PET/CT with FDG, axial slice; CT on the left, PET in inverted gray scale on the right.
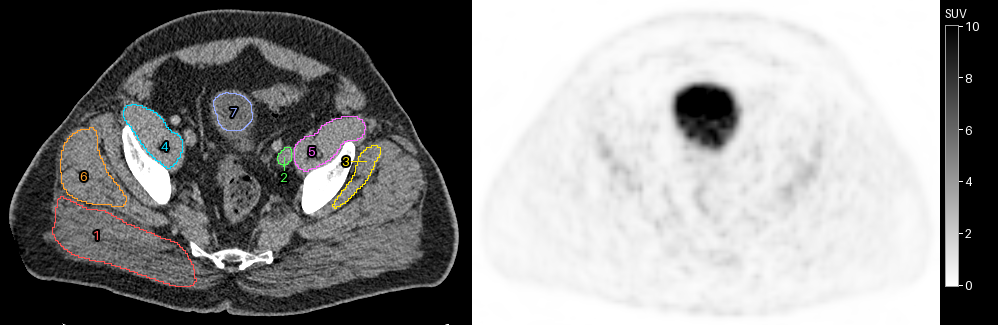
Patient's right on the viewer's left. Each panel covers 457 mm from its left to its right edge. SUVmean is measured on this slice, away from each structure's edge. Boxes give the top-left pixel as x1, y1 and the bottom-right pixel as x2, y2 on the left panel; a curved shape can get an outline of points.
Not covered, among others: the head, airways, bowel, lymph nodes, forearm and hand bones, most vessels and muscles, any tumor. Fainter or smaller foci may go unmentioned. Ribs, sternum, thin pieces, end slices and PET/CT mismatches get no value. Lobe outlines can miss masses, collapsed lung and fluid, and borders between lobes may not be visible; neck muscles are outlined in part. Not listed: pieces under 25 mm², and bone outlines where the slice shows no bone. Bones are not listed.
Pelvic level.
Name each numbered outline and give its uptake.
1: right gluteus maximus, SUVmean about 0.5
2: left external iliac vein
3: left gluteus minimus, SUVmean about 0.8
4: right iliopsoas, SUVmean about 0.8
5: left iliopsoas, SUVmean about 0.9
6: right gluteus medius, SUVmean about 0.6
7: urinary bladder, peak over SUV 10, where the scale ends
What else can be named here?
Left external iliac artery: x1=272 y1=139 x2=282 y2=149
Right external iliac artery: x1=171 y1=115 x2=179 y2=124
Right iliac vein: x1=183 y1=129 x2=196 y2=144
Left gluteus maximus: x1=258 y1=222 x2=419 y2=294; SUVmean about 0.6
Left gluteus medius: x1=315 y1=152 x2=419 y2=237; SUVmean about 0.7
Right gluteus minimus: outline 103,119 108,119 117,130 123,161 145,190 148,200 132,194 112,168 101,137; SUVmean about 0.7
On PET there is increased uptake at x1=201 y1=83 x2=268 y2=150, in or next to the urinary bladder (peak over SUV 10, where the scale ends).